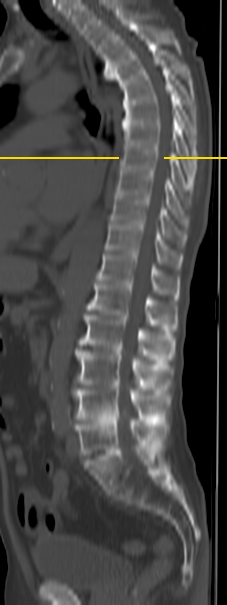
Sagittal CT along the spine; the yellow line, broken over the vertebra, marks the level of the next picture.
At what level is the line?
The line runs through the body of T8.
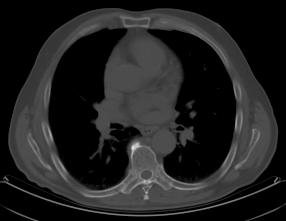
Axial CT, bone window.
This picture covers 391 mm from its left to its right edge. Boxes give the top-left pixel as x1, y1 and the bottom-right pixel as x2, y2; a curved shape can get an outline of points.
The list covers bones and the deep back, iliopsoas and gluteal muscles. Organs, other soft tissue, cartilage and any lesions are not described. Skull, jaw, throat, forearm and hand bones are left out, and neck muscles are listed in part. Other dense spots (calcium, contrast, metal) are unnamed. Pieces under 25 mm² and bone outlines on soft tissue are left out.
Part of T7 at x1=142 y1=184 x2=150 y2=193. T8 vertebra at x1=122 y1=145 x2=169 y2=193. Left 4th rib: outline 193,30 211,41 220,50 227,62 227,66 218,53 206,41 193,33. Left 5th rib: x1=234 y1=83 x2=241 y2=100. Left 6th rib: x1=235 y1=113 x2=242 y2=132. The left 7th rib is at outline 232,147 236,147 232,161 224,174 220,176 222,173 221,167. Left 8th rib at outline 161,166 165,174 170,178 182,183 200,183 202,184 201,187 196,189 179,189 172,186 160,176 159,170. The right 5th rib is at x1=44 y1=82 x2=49 y2=107. The right 6th rib is at x1=42 y1=124 x2=52 y2=145. Right 7th rib at x1=52 y1=157 x2=67 y2=181. The right 8th rib is at outline 129,171 132,173 132,177 117,193 106,196 86,196 82,193 115,187 128,176. Sternum at x1=122 y1=16 x2=150 y2=27. The left scapula is at outline 254,129 259,131 259,137 245,161 239,167 235,168 249,152 252,132. The right scapula is at outline 29,134 38,147 41,159 51,168 51,170 42,164 29,144. The left deep back muscles are at x1=150 y1=186 x2=179 y2=200. Right deep back muscles: x1=116 y1=188 x2=142 y2=202.